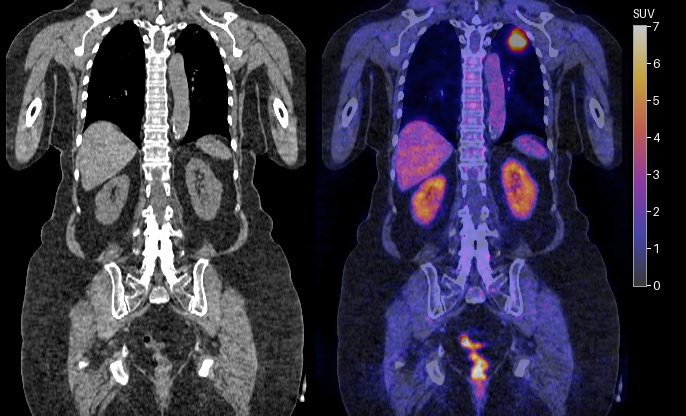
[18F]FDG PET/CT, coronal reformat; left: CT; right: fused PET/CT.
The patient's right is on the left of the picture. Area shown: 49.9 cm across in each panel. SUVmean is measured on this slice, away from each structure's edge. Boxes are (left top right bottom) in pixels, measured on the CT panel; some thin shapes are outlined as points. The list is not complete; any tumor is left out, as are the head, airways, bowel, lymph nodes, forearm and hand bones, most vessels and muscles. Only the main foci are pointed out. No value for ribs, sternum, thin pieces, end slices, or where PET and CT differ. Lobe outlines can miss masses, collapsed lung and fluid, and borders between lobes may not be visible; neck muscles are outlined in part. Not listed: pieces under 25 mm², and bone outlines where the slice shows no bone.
The plane lies in the back part of the trunk.
Left kidney, (185 157 221 220), mean SUV 4.1. Right kidney, (96 174 128 224), mean SUV 4.3. Liver, (77 122 135 190), mean SUV 3.0. Lower lobe of the left lung (175 43 229 143): mean SUV 0.6. The lower lobe of the right lung is at (84 60 143 147), mean SUV 0.7. Upper lobe of the left lung, (196 43 224 74) and (176 26 191 48), mean SUV 0.6. The upper lobe of the right lung is at (91 22 143 80), mean SUV 0.6. The spleen is at (196 135 231 158), mean SUV 2.1. The aorta is at (168 52 189 138), mean SUV 2.2. Left paraspinal muscles, (163 0 179 23), mean SUV 1.1. Right paraspinal muscles (139 0 157 21): mean SUV 1.3. Left gluteus maximus, (218 289 255 404), mean SUV 1.0. The right gluteus maximus is at (69 300 92 361) and (70 371 102 415), mean SUV 1.1. The left gluteus medius is at (204 266 223 319), mean SUV 1.2. Right gluteus medius, (88 270 111 333), mean SUV 1.1. Left iliac bone (191 259 207 316): mean SUV 1.3. The left ischium is at (199 358 212 376), mean SUV 0.8. Left pelvic bone: (195 345 198 349). Right iliac bone (105 262 128 318): mean SUV 1.1. Right ischium, (110 360 128 383), mean SUV 0.7. Right pelvic bone at (121 347 126 357). The sacrum is at (124 274 149 312) and (167 274 193 310) and (149 287 168 303), mean SUV 1.2. The right femur is at (79 362 84 366). The left humerus is at (274 99 287 126), mean SUV 0.6. Right humerus, (26 97 40 125), mean SUV 0.8. The left scapula is at outline 201,13 215,22 222,22 225,13 234,13 235,16 229,22 228,29 232,34 236,48 240,49 238,57 233,55 233,41 229,34 218,25 207,21, mean SUV 0.9. Right scapula outline 90,9 95,9 100,17 107,17 113,9 115,10 110,18 98,23 98,27 96,25 95,29 93,27 90,28 90,33 88,31 84,36 81,55 76,55 74,49 81,44 83,34 93,23 92,19 86,14: mean SUV 0.8. The vertebrae (parts of 17 levels) are at (158 2 161 10) and (155 15 163 23) and (143 21 157 35) and (161 22 176 35) and (148 34 154 53) and (161 36 167 53) and (146 54 166 68) and (146 69 165 83) and (145 84 166 96) and (145 99 167 113) and (143 112 168 128) and (143 129 167 143) and (143 144 168 160) and (143 163 170 179) and (164 184 168 194) and (146 186 149 196) and (141 206 154 224) and (165 206 172 218) and (143 219 182 250) and (133 229 139 235) and (142 238 172 265) and (133 249 138 254) and (180 251 182 254) and (161 257 178 274) and (139 259 153 274), mean SUV 1.9. Right ribs at (134 19 142 25) and (102 28 109 35) and (143 36 148 42) and (93 43 97 51) and (145 49 147 55) and (86 60 91 68) and (83 77 87 83) and (82 92 86 100) and (82 109 85 117) and (77 135 81 145) and (75 169 78 179) and (77 206 79 211). Left ribs: (177 22 185 27) and (211 32 217 40) and (168 37 173 44) and (219 49 224 57) and (224 66 229 74) and (228 81 231 89) and (228 97 231 106) and (228 116 231 125) and (232 139 235 149) and (233 171 236 179) and (235 204 238 209).
On PET there is increased uptake at (188 163 200 177), (196 204 205 209) and (201 169 215 196), in or next to the left kidney (highest among them: SUV up to 5.7 here). On PET there is increased uptake at (99 193 112 214) and (109 180 126 190), in or next to the right kidney (brightest of these: SUV up to 5.8 here).
There is a focus of increased uptake in the left lung field, in or next to the upper lobe of the left lung (peak above the display maximum of SUV 7), at (191 28 210 50).
There is also increased uptake at (155 354 170 379) and (144 335 163 348) (highest among them: peak above the display maximum of SUV 7).